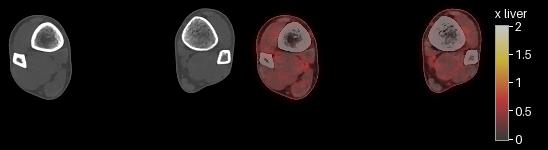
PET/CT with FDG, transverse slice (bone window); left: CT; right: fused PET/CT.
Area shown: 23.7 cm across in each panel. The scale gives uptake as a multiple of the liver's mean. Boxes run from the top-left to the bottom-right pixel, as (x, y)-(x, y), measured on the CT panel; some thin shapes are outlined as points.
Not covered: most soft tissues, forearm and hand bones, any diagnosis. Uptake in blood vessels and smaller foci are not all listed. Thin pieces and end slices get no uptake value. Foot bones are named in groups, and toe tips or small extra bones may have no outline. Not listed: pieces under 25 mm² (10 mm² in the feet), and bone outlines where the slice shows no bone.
The slice passes through the lower legs.
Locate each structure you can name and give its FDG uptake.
[{"structure": "left fibula", "location": "(217, 49)-(231, 63)"}, {"structure": "right fibula", "location": "(13, 52)-(26, 68)"}, {"structure": "left tibia", "location": "(182, 15)-(218, 51)", "uptake": "mean uptake 0.1 times the liver's"}, {"structure": "right tibia", "location": "(30, 21)-(62, 51)", "uptake": "mean uptake 0.1 times the liver's"}]